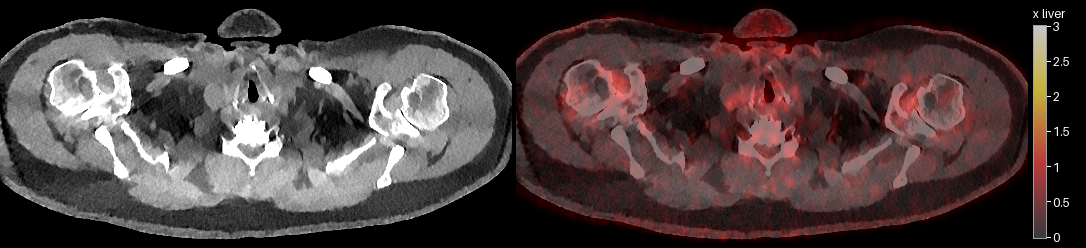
[18F]FDG PET/CT, transverse slice; CT on the left, PET fused with CT on the right.
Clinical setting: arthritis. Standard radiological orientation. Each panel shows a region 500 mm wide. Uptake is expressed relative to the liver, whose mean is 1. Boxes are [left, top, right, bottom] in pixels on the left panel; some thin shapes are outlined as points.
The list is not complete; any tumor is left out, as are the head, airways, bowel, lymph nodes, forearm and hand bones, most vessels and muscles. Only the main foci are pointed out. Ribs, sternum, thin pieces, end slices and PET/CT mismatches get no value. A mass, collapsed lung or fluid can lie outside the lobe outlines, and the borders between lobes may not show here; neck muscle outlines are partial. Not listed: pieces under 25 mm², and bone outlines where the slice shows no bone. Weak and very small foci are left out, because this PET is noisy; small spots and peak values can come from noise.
Level of the lower cervical spine.
Left thyroid lobe: [275, 87, 281, 106]. Right thyroid lobe: [224, 88, 231, 102]. Left deep back muscles (part) [258, 158, 290, 193]: mean uptake 0.4 times the liver's. Right deep back muscles (part) [209, 157, 243, 187]: mean uptake 0.3 times the liver's. Left clavicle, [308, 65, 331, 83], mean uptake 0.2 times the liver's. Right clavicle, [166, 56, 189, 73], mean uptake 0.1 times the liver's. The left humerus is at [401, 74, 449, 129], mean uptake 0.3 times the liver's. Right humerus [49, 59, 99, 115]: mean uptake 0.3 times the liver's. The left scapula is at outline 384,85 389,87 381,100 384,109 390,113 403,111 413,125 423,130 418,136 407,135 400,140 404,152 389,171 389,184 376,188 388,156 388,146 383,142 359,156 346,170 327,172 330,163 354,154 371,140 381,138 381,134 371,126 371,113, mean uptake 0.3 times the liver's. Right scapula outline 113,64 119,64 128,76 129,109 119,117 119,122 131,131 132,138 137,140 149,159 165,157 166,170 160,164 140,161 129,141 120,138 119,153 129,170 128,178 121,178 116,175 112,153 96,138 98,125 95,120 78,119 78,114 95,101 100,91 113,92 115,82 109,72: mean uptake 0.4 times the liver's. Cervical vertebrae (parts of two levels) outline 255,117 260,117 267,131 277,127 280,139 272,132 268,141 261,144 238,142 234,145 250,160 257,159 264,151 278,153 260,160 254,168 254,182 249,185 249,165 238,156 222,153 227,145 221,137 231,143 235,134 227,127 237,128 239,120 250,119 249,126 254,127 and [265, 140, 284, 152]: mean uptake 0.6 times the liver's.